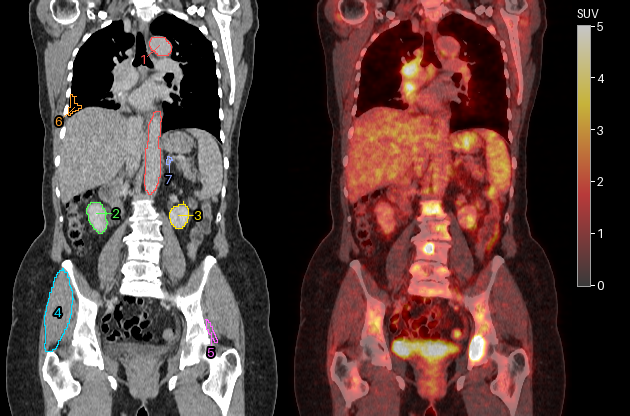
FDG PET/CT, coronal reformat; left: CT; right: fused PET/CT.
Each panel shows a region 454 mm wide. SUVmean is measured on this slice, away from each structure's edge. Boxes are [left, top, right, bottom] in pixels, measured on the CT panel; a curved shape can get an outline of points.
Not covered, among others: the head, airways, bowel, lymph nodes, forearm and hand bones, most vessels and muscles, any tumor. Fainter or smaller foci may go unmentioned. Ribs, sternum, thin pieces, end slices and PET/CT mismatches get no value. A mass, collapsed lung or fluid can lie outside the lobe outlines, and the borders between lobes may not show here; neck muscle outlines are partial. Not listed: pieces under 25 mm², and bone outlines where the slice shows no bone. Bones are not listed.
The plane lies in the middle of the trunk.
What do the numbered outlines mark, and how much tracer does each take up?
1: aorta, SUVmean 1.8
2: right kidney
3: left kidney, SUVmean 2.3
4: right gluteus medius, SUVmean 0.9
5: left gluteus minimus
6: right lower lobe
7: left adrenal gland
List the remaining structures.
Right adrenal gland: [121, 171, 127, 175]
Urinary bladder: [137, 347, 168, 353]; peak above SUV 5, the top of the scale
Liver: [58, 107, 128, 203] and [138, 133, 144, 151]; SUVmean 2.2
Left lower lobe: [162, 86, 219, 140]; SUVmean 0.5
Right middle lobe: [75, 88, 119, 108]; SUVmean 0.4
Left upper lobe: [150, 15, 218, 100]; SUVmean 0.5
Right upper lobe: [71, 21, 133, 95]; SUVmean 0.5
Pancreas: [178, 159, 195, 181]; SUVmean 1.8
Spleen: [185, 129, 222, 196]; SUVmean 2.7
Stomach: [162, 131, 193, 153]; SUVmean 3.0; in or next to it: peak SUV 4.7 in this picture
Left atrium: [131, 84, 154, 108]; SUVmean 1.4
Inferior vena cava: [126, 118, 142, 173]; SUVmean 2.0
Portal and splenic vein: [177, 156, 185, 160]
Pulmonary artery: [117, 66, 135, 89] and [157, 60, 179, 72]; SUVmean 1.8 away from the foci
Left gluteus medius: [203, 266, 238, 344]; SUVmean 0.8
Right gluteus minimus: outline 75,305 76,321 72,338 69,344 65,346 68,338 68,332 70,331 70,324 74,316
Left psoas: [161, 217, 183, 274]; SUVmean 0.7
Left iliacus: [183, 270, 199, 291]
Right psoas: [98, 223, 125, 282]; SUVmean 0.8
Right iliacus: [74, 270, 97, 299]; SUVmean 0.8
On PET there is increased uptake at [105, 341, 162, 357], in or next to the urinary bladder (peak above SUV 5, the top of the scale).
Focal uptake in the left hip bone, at [181, 335, 195, 359]: peak above SUV 5, the top of the scale. A focus of increased uptake lies in the spine, at [136, 244, 144, 252]; peak above SUV 5, the top of the scale. A focus of increased uptake lies at the edge of the pulmonary artery, at [114, 56, 131, 76]; peak above SUV 5, the top of the scale. There is a focus of increased uptake at the edge of the pulmonary artery (peak above SUV 5, the top of the scale), at [117, 84, 125, 93].